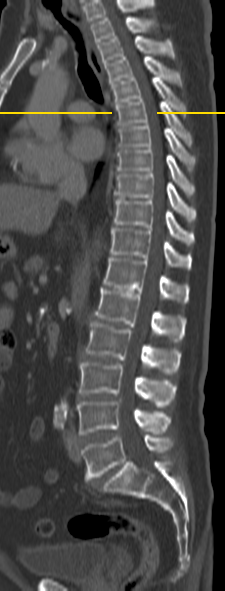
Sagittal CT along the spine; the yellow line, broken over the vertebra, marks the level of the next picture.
The line runs through the body of T6.
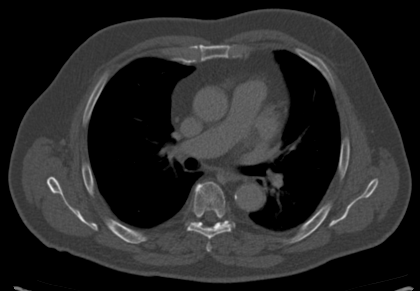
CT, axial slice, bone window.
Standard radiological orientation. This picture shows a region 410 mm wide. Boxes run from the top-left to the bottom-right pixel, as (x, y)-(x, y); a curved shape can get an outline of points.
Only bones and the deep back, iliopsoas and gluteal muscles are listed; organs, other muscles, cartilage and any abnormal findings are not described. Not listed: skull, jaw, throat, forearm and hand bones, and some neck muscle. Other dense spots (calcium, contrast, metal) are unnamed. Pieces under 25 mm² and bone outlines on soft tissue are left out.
[{"structure": "part of T5", "location": "(206, 242)-(211, 250)"}, {"structure": "T6", "location": "(193, 182)-(225, 218) and (187, 222)-(231, 238)"}, {"structure": "left rib 4", "location": "outline (296, 48) (322, 61) (331, 74) (334, 87) (330, 86) (329, 81) (317, 67) (296, 52)"}, {"structure": "left rib 5", "location": "(339, 139)-(348, 180)"}, {"structure": "left rib 6", "location": "outline (327, 204) (329, 209) (325, 218) (312, 232) (292, 243) (284, 241) (294, 238) (301, 227)"}, {"structure": "right rib 4", "location": "outline (104, 76) (106, 78) (103, 87) (84, 126) (82, 117) (84, 116) (85, 107) (89, 103) (96, 85)"}, {"structure": "right rib 5", "location": "(82, 164)-(92, 195)"}, {"structure": "right rib 6", "location": "(107, 219)-(146, 243)"}, {"structure": "sternum", "location": "(198, 45)-(231, 60)"}, {"structure": "left scapula", "location": "outline (373, 179) (377, 180) (377, 185) (372, 193) (367, 197) (358, 199) (349, 208) (344, 218) (329, 225) (344, 213) (347, 206) (365, 190)"}, {"structure": "right scapula", "location": "outline (49, 177) (54, 177) (57, 180) (67, 202) (78, 210) (86, 221) (94, 223) (97, 229) (84, 223) (58, 193) (51, 191) (47, 184)"}, {"structure": "left paraspinal muscles", "location": "(215, 234)-(257, 257)"}, {"structure": "right paraspinal muscles", "location": "(164, 233)-(203, 255)"}]